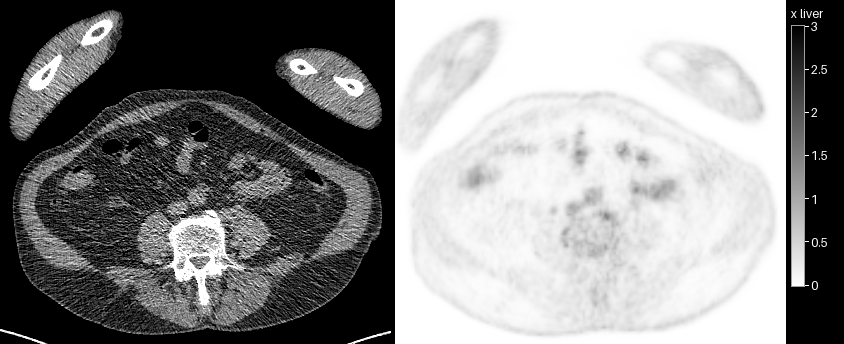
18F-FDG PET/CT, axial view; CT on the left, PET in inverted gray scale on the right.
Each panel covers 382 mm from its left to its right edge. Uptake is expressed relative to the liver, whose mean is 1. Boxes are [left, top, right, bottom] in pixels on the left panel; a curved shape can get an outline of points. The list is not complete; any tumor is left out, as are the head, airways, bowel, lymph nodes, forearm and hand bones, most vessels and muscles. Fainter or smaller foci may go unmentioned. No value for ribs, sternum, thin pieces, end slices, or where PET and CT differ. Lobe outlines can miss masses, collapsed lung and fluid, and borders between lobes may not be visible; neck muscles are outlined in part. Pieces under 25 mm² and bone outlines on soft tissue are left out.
The slice passes through the abdomen.
[{"structure": "aorta", "location": "[186, 189, 204, 205]", "uptake": "mean uptake 0.9 times the liver's"}, {"structure": "inferior vena cava", "location": "[167, 201, 185, 214]"}, {"structure": "left deep back muscles", "location": "[210, 273, 269, 321]", "uptake": "mean uptake 0.3 times the liver's"}, {"structure": "right deep back muscles", "location": "[136, 279, 197, 323]", "uptake": "mean uptake 0.2 times the liver's"}, {"structure": "left psoas", "location": "[226, 207, 266, 257]", "uptake": "mean uptake 0.3 times the liver's"}, {"structure": "right psoas", "location": "[139, 214, 168, 260]", "uptake": "mean uptake 0.2 times the liver's"}, {"structure": "vertebrae (parts of two levels)", "location": "[169, 219, 241, 304] and [184, 272, 191, 279]", "uptake": "mean uptake 0.6 times the liver's"}]